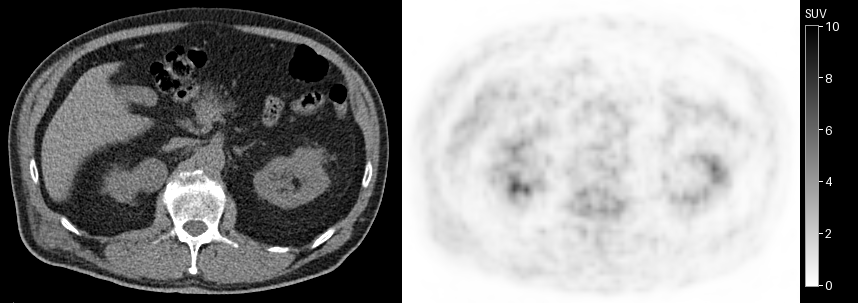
18F-FDG PET/CT, axial slice; CT on the left, PET in inverted gray scale on the right.
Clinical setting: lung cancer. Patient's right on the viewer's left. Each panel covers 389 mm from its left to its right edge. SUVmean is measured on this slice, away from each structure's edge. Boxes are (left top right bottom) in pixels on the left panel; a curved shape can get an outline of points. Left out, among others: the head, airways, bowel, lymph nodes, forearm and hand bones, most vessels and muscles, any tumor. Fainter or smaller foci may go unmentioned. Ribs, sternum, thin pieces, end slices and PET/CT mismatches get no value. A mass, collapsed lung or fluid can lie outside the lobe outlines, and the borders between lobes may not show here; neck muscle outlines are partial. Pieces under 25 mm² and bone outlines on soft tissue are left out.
Abdomen.
Structures:
- Left adrenal: (233 142 252 155)
- Gallbladder: (113 85 137 98)
- Left kidney: (253 147 329 208); mean SUV 2.3
- Right kidney: (103 165 139 201) and (161 165 165 177); mean SUV 4.1
- Liver: (41 62 151 200); mean SUV 1.4
- Pancreas: (193 90 234 117); mean SUV 1.3
- Aorta: (196 144 225 172); mean SUV 1.6
- IVC: (169 136 191 148)
- Portal or splenic vein: (198 105 220 123)
- Left paraspinal muscles: (200 246 280 280); mean SUV 0.8
- Right paraspinal muscles: (110 244 188 275); mean SUV 1.0
- Left psoas muscle: (224 207 231 228)
- Right psoas muscle: (155 204 166 228)
- Vertebra: (163 184 231 272); mean SUV 2.8
- Right ribs: (30 159 37 181) and (61 218 77 232)
- Left ribs: (363 161 371 186) and (313 229 334 246) and (270 247 288 251)
Increased uptake in or close to the left kidney lies at (308 162 318 181); SUV up to 5.7 here. On PET there is increased uptake at (106 175 128 195), in or next to the right kidney (SUV up to 7.1 here).
There is increased uptake at (110 147 115 153) (SUV up to 4.6 here).